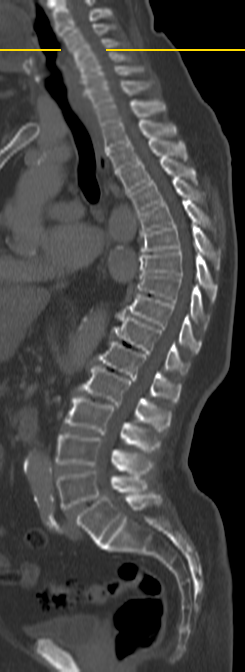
The yellow line on this side view shows where the following axial slice lies.
The line runs through the body of C4.
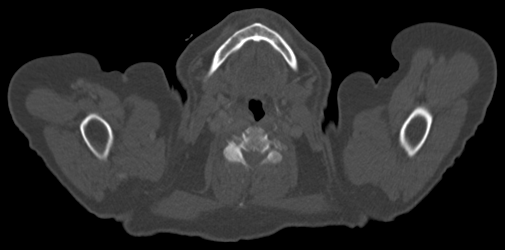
CT, axial slice, bone window.
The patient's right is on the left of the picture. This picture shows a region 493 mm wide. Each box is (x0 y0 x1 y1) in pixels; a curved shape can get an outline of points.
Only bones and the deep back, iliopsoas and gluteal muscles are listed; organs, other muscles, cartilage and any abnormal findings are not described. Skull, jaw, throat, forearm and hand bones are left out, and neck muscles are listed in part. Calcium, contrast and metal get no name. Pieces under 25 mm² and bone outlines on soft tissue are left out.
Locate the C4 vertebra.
Outline 243,133 246,137 267,135 268,140 279,141 285,149 275,148 273,143 262,152 240,148 247,166 239,160 229,160 223,150 228,141 242,137 and (269 152 280 162).
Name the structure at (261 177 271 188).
Left deep back muscles (part).
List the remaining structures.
Left humerus: (398 106 431 159)
Right humerus: (80 113 113 161)
Part of C5: (263 152 277 162)
Part of C3: (246 127 262 132)